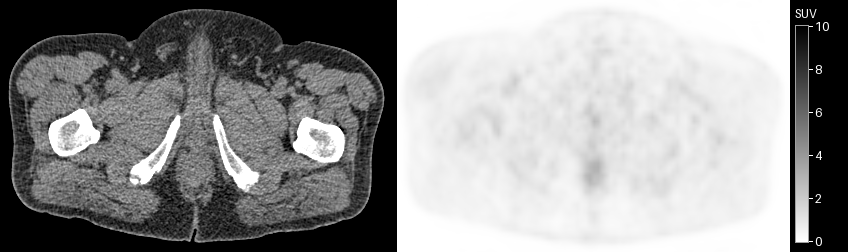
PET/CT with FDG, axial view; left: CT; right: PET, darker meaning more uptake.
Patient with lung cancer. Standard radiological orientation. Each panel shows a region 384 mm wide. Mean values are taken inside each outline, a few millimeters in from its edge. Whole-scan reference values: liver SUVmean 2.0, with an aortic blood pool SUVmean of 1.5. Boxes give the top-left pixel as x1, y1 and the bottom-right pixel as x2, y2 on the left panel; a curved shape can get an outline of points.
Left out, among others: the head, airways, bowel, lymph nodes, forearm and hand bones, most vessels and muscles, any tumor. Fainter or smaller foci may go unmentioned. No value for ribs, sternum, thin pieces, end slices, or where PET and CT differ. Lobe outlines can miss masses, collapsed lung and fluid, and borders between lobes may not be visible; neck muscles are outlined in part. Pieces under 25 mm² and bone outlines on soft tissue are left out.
The slice passes through the pelvis.
| Structure | Location | Uptake |
|---|---|---|
| left gluteus maximus | x1=239 y1=170 x2=349 y2=223 | SUVmean 0.6 |
| right gluteus maximus | x1=35 y1=161 x2=157 y2=217 | SUVmean 0.6 |
| left iliopsoas | x1=290 y1=98 x2=312 y2=120 | SUVmean 1.0 |
| right iliopsoas | x1=87 y1=101 x2=94 y2=112 | - |
| left inferior pubic (ischiopubic) ramus and ischium | outline 215,115 223,127 229,148 252,172 257,173 257,180 248,189 238,186 222,161 213,128 | SUVmean 1.0 |
| right inferior pubic (ischiopubic) ramus and ischium | outline 176,116 180,118 178,128 163,165 145,183 133,183 130,180 133,166 158,148 | SUVmean 0.9 |
| left femur | x1=294 y1=117 x2=344 y2=162 | SUVmean 1.0 |
| right femur | x1=48 y1=109 x2=99 y2=155 | SUVmean 1.1 |